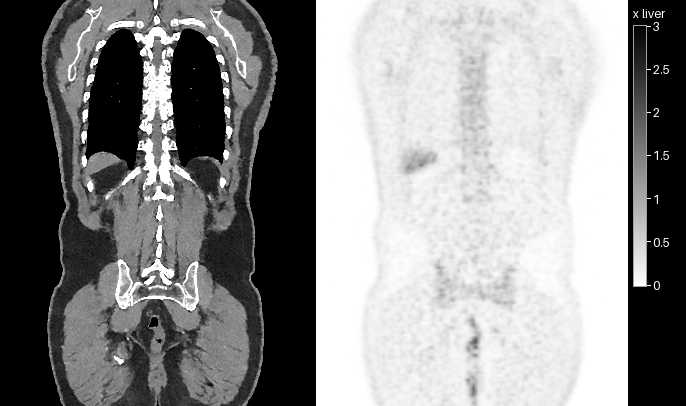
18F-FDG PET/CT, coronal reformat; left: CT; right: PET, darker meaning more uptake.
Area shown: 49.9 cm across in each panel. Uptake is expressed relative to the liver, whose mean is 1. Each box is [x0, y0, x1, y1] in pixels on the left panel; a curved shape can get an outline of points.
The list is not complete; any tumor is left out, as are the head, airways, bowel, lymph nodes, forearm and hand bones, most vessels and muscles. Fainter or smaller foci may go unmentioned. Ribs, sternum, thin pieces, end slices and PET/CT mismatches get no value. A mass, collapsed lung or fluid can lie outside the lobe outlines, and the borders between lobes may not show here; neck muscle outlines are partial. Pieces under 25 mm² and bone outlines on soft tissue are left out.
The plane lies in the back part of the trunk.
Liver [88, 152, 118, 171]: here 1.0 times the whole liver's mean. Left lower lobe [171, 29, 224, 163]: mean uptake 0.2 times the liver's. Right lower lobe [86, 62, 141, 166]: mean uptake 0.2 times the liver's. Right upper lobe, [96, 29, 140, 69], mean uptake 0.2 times the liver's. Left deep back muscles [163, 180, 201, 270] and [158, 0, 177, 30]: mean uptake 0.2 times the liver's. Right deep back muscles, [115, 185, 156, 274] and [133, 0, 153, 31], mean uptake 0.2 times the liver's. Left gluteus maximus [183, 286, 246, 403]: mean uptake 0.2 times the liver's. Right gluteus maximus [63, 284, 129, 405]: mean uptake 0.2 times the liver's. Left gluteus medius [197, 266, 213, 303]: mean uptake 0.2 times the liver's. The right gluteus medius is at [99, 262, 117, 300], mean uptake 0.2 times the liver's. The left ilium is at [182, 261, 197, 309], mean uptake 0.6 times the liver's. The right ilium is at [115, 259, 131, 308], mean uptake 0.6 times the liver's. Right ischium: [114, 356, 121, 363]. Sacrum [129, 282, 185, 305] and [160, 272, 170, 284] and [144, 275, 153, 284]: mean uptake 0.5 times the liver's. The left scapula is at outline 211,10 219,11 218,20 232,36 235,49 230,37 225,35 224,31 216,23 and [236, 51, 245, 76], mean uptake 0.4 times the liver's. Right scapula outline 99,7 100,7 100,9 97,15 95,16 94,18 92,19 92,21 90,22 90,26 89,27 89,29 88,30 86,30 84,31 83,33 80,36 80,38 78,42 78,45 79,46 78,55 76,56 76,59 74,62 74,64 75,65 75,75 74,76 74,78 72,79 69,79 69,77 68,76 68,67 76,58 76,56 77,55 77,41 79,40 79,36 81,34 81,32 82,32 85,29 87,28 87,27 90,24 90,22 91,21 91,15 87,10 96,10 98,9: mean uptake 0.4 times the liver's. The vertebrae (parts of 17 levels) are at [154, 0, 157, 8] and [154, 15, 159, 23] and [171, 17, 177, 24] and [136, 20, 142, 26] and [147, 26, 165, 35] and [141, 36, 153, 44] and [161, 36, 172, 43] and [146, 45, 151, 58] and [161, 49, 165, 56] and [146, 65, 167, 78] and [146, 80, 167, 91] and [146, 92, 167, 106] and [147, 107, 153, 119] and [160, 107, 167, 118] and [161, 122, 165, 133] and [146, 124, 151, 133] and [161, 136, 167, 151] and [145, 137, 151, 154] and [143, 154, 170, 181] and [168, 174, 172, 185] and [143, 176, 148, 186] and [154, 185, 165, 198] and [169, 194, 173, 200] and [156, 205, 162, 219] and [156, 225, 160, 240] and [155, 244, 160, 256] and outline 155,259 158,259 160,264 166,269 170,269 172,275 166,275 164,271 158,268 151,269 144,275 141,275 144,269 154,264, mean uptake 0.6 times the liver's. Right ribs: [108, 21, 132, 29] and [134, 32, 141, 40] and [96, 40, 105, 50] and [140, 49, 145, 56] and [90, 57, 96, 68] and [143, 61, 146, 73] and [87, 75, 93, 85] and [143, 76, 146, 86] and [143, 90, 146, 99] and [83, 91, 89, 101] and [143, 105, 145, 114] and [82, 110, 87, 120] and [140, 120, 145, 130] and [82, 131, 85, 143] and [138, 141, 143, 150] and [82, 155, 86, 165] and [122, 167, 139, 184] and [87, 181, 92, 191] and [106, 191, 112, 199]. Left ribs at [181, 19, 203, 25] and [172, 32, 179, 40] and [206, 36, 217, 45] and [167, 47, 172, 56] and [216, 55, 223, 64] and [166, 60, 170, 71] and [220, 72, 227, 81] and [167, 76, 169, 84] and [222, 87, 228, 98] and [168, 91, 170, 98] and [168, 104, 171, 115] and [224, 106, 229, 116] and [167, 120, 172, 129] and [225, 126, 231, 138] and [169, 141, 175, 149] and [223, 150, 227, 159] and outline 176,165 186,172 189,178 194,182 194,184 191,180 186,179 184,176 178,174 176,171 172,169 172,167 and [219, 177, 224, 186].